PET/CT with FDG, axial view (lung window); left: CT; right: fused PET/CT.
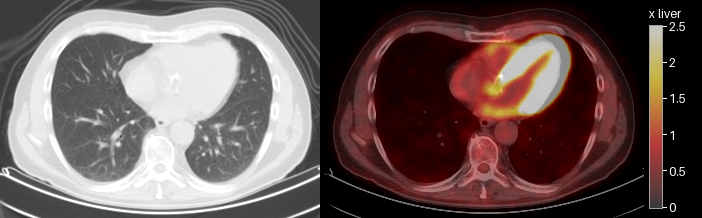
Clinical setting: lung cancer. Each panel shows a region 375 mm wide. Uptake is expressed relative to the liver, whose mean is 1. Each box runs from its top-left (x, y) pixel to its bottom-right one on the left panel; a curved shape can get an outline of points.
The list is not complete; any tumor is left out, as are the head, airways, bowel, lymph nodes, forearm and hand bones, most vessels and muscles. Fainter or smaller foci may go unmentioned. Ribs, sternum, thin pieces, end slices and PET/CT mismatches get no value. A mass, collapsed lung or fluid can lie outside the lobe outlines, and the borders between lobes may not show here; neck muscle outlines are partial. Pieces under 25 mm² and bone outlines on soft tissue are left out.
Chest.
The left lower lobe is at (185, 98) to (269, 183), mean uptake 0.3 times the liver's. Right lower lobe, (51, 96) to (154, 181), mean uptake 0.3 times the liver's. The right middle lobe is at (50, 34) to (152, 104), mean uptake 0.2 times the liver's. The left upper lobe is at (219, 34) to (272, 110), mean uptake 0.2 times the liver's. The myocardium is at outline (215, 43) (226, 44) (233, 50) (236, 57) (235, 75) (218, 104) (209, 110) (201, 110) (198, 106) (209, 101) (226, 79) (229, 69) (227, 54) (221, 49) (212, 50) (202, 58) (190, 75) (179, 76) (178, 73) (205, 47), peak above 2.5 times the liver's mean, the top of the scale. Left atrium (151, 91) to (197, 118): mean uptake 1.1 times the liver's. The right atrium is at (124, 62) to (156, 101), mean uptake 0.7 times the liver's. Left ventricle (176, 50) to (228, 105): mean uptake 1.6 times the liver's. The right ventricle is at (150, 45) to (205, 74), mean uptake 1.0 times the liver's. Aorta (171, 121) to (193, 144): mean uptake 0.6 times the liver's. The left deep back muscles are at (163, 182) to (197, 198), mean uptake 0.4 times the liver's. The right deep back muscles are at (128, 182) to (155, 197), mean uptake 0.4 times the liver's. Right scapula at (31, 136) to (40, 144). Sternum at (144, 31) to (182, 42). Vertebrae (parts of two levels), (134, 136) to (185, 186) and (157, 185) to (161, 197), mean uptake 0.6 times the liver's. Right ribs at (51, 40) to (66, 59) and (44, 75) to (51, 92) and (44, 104) to (51, 121) and (50, 137) to (67, 169) and outline (142, 164) (145, 167) (126, 187) (108, 191) (96, 189) (121, 181). Left ribs: (259, 45) to (272, 62) and (273, 76) to (279, 92) and (271, 104) to (278, 120) and (256, 135) to (270, 162) and (190, 177) to (229, 192).